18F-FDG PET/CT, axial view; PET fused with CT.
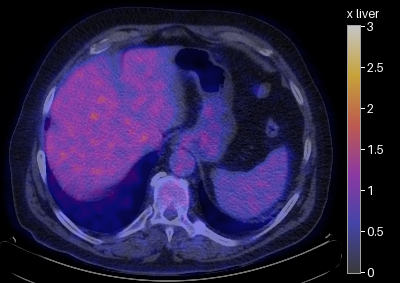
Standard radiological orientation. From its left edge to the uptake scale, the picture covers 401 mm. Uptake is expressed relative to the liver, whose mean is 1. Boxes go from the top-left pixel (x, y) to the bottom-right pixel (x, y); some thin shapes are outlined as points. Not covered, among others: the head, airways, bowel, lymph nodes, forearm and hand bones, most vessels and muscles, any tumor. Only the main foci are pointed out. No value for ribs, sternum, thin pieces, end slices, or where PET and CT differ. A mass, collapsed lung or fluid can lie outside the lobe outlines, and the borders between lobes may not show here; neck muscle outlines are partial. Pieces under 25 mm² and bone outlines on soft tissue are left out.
Level of the lung bases and upper abdomen.
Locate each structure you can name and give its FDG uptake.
Anatomy and uptake:
- Liver: (46, 46) to (187, 189); here 1.0 times the whole liver's mean
- Left lower lobe: outline (200, 184) (208, 200) (224, 215) (240, 221) (267, 221) (258, 228) (242, 233) (224, 233) (214, 228) (202, 209)
- Right lower lobe: outline (154, 153) (157, 157) (146, 175) (144, 196) (135, 215) (126, 224) (111, 232) (95, 232) (76, 223) (65, 214) (51, 193) (47, 169) (59, 187) (72, 198) (82, 202) (98, 201) (121, 185) (138, 162); mean uptake 0.6 times the liver's
- Spleen: (210, 147) to (286, 215); mean uptake 0.8 times the liver's
- Stomach: (174, 47) to (237, 161); mean uptake 0.5 times the liver's
- Aorta: (169, 151) to (195, 175); mean uptake 0.9 times the liver's
- Inferior vena cava: (137, 137) to (159, 153); mean uptake 0.9 times the liver's
- Left deep back muscles: (173, 230) to (217, 257); mean uptake 0.4 times the liver's
- Right deep back muscles: (114, 228) to (163, 255); mean uptake 0.3 times the liver's
- Vertebrae (parts of two levels): (150, 174) to (196, 236) and (165, 228) to (172, 239); mean uptake 0.8 times the liver's
- Right ribs: (43, 88) to (54, 114) and (37, 151) to (45, 182) and outline (150, 208) (151, 213) (140, 228) (124, 236) (117, 237) (120, 232) and outline (58, 212) (84, 234) (101, 242) (95, 244) (75, 234) (59, 219) (56, 214)
- Left ribs: (291, 83) to (302, 104) and (304, 140) to (309, 161) and outline (296, 194) (296, 200) (287, 213) (269, 230) (254, 238) (273, 223) (287, 203) and outline (198, 221) (215, 234) (230, 240) (231, 244) (220, 243) (200, 233) (195, 225)